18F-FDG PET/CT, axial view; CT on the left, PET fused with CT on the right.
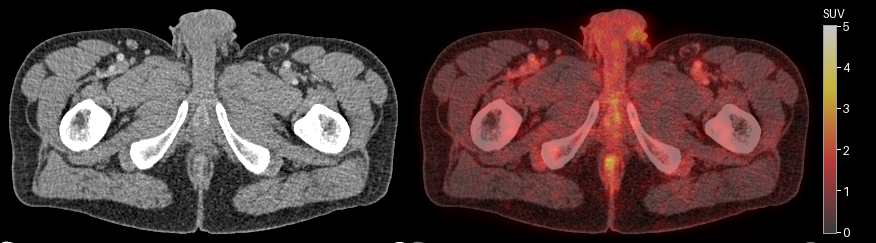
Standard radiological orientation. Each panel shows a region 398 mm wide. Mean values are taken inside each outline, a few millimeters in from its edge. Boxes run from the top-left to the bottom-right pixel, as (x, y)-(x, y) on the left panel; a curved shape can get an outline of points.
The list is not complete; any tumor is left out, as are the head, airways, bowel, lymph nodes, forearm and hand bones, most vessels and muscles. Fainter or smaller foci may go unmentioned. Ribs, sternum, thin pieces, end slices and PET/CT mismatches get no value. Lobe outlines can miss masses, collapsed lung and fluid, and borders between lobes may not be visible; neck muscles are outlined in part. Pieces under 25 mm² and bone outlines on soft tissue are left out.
The slice passes through the pelvis.
Structures:
Left gluteus maximus: (237, 162)-(363, 212); SUVmean 0.6
Right gluteus maximus: (43, 156)-(168, 206); SUVmean 0.5
Left iliopsoas: (310, 96)-(316, 101)
Right iliopsoas: (86, 85)-(102, 98)
Left inferior pubic (ischiopubic) ramus and ischium: outline (218, 102) (225, 110) (229, 126) (241, 139) (268, 151) (268, 162) (262, 172) (247, 169) (233, 152) (218, 121) (215, 109); SUVmean 1.1
Right inferior pubic (ischiopubic) ramus and ischium: outline (184, 100) (188, 107) (176, 135) (159, 159) (141, 169) (130, 156) (132, 143) (160, 136) (175, 121); SUVmean 1.2
Left femur: (294, 104)-(349, 153); SUVmean 0.9
Right femur: (59, 99)-(110, 151); SUVmean 1.0